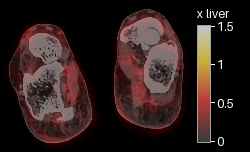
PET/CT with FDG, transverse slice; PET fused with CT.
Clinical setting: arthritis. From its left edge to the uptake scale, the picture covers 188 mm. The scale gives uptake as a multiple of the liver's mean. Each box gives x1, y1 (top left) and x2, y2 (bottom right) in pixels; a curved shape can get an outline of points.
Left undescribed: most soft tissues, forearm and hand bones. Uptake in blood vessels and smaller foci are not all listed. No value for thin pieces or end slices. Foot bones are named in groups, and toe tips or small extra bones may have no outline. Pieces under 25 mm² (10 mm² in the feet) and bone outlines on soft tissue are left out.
The slice passes through the ankles or feet.
Left tarsal bones x1=121 y1=17 x2=177 y2=93: mean uptake 0.1 times the liver's. Right tarsal bones, x1=23 y1=32 x2=74 y2=120, mean uptake 0.1 times the liver's.